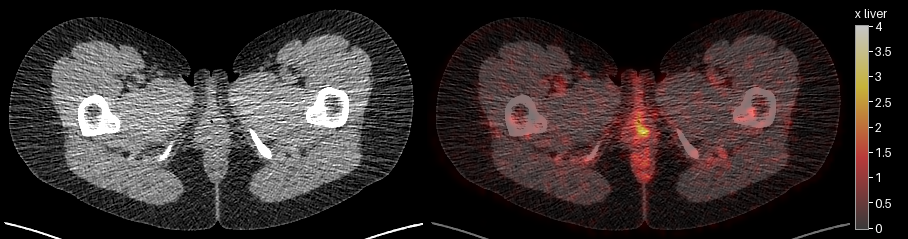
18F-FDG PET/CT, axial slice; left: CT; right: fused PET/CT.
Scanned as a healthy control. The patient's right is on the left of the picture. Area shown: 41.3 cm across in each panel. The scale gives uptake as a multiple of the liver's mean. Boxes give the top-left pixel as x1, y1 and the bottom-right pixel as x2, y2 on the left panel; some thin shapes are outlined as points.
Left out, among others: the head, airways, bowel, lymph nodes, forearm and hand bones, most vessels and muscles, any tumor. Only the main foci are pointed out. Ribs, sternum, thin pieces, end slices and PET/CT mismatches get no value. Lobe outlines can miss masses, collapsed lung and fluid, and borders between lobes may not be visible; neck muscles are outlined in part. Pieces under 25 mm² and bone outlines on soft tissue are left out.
Pelvis.
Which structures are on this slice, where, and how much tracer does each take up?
Left gluteus maximus x1=253 y1=134 x2=358 y2=200: about 0.2 x liver. Right gluteus maximus x1=67 y1=141 x2=180 y2=202: about 0.2 x liver. Left ischiopubic ramus and ischium at x1=247 y1=126 x2=272 y2=159. Right ischiopubic ramus and ischium: x1=158 y1=141 x2=172 y2=160. Left femur, x1=306 y1=86 x2=349 y2=128, about 0.5 x liver. Right femur x1=78 y1=94 x2=120 y2=136: about 0.4 x liver.
There is increased uptake outside the named organs at x1=210 y1=118 x2=221 y2=136 (up to 3.2 x liver).